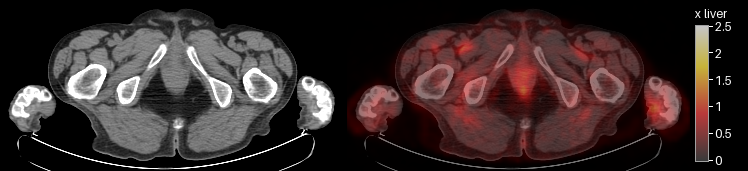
FDG PET/CT, axial view; left: CT; right: fused PET/CT.
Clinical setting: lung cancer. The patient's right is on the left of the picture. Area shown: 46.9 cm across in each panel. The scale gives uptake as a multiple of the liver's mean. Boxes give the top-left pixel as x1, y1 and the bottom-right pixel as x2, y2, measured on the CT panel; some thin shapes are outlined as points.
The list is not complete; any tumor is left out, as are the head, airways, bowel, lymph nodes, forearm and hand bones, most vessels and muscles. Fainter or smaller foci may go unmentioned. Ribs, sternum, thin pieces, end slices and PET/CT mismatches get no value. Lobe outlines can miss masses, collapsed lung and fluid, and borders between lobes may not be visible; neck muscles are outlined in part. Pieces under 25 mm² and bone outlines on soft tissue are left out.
Pelvic level.
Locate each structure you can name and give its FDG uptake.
On this slice:
Left gluteus maximus: x1=190 y1=105 x2=260 y2=150; mean uptake 0.3 times the liver's
Right gluteus maximus: x1=91 y1=105 x2=163 y2=151; mean uptake 0.3 times the liver's
Left iliopsoas: x1=244 y1=57 x2=255 y2=68
Right iliopsoas: x1=91 y1=48 x2=106 y2=62; mean uptake 0.3 times the liver's
Left inferior pubic (ischiopubic) ramus and ischium: outline 187,47 194,49 199,63 210,77 230,87 229,101 225,106 222,107 218,103 210,82 200,73 187,54; mean uptake 0.4 times the liver's
Right ischium: x1=117 y1=77 x2=139 y2=103; mean uptake 0.5 times the liver's
Right inferior pubic (ischiopubic) ramus: x1=148 y1=45 x2=166 y2=69
Coccyx or lowest sacrum: x1=175 y1=120 x2=181 y2=128
Left femur: x1=243 y1=68 x2=277 y2=102; mean uptake 0.3 times the liver's
Right femur: x1=67 y1=64 x2=106 y2=99; mean uptake 0.3 times the liver's